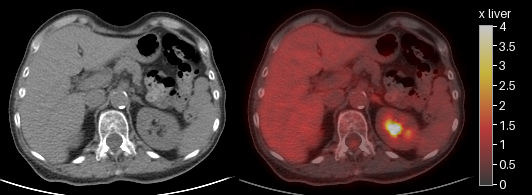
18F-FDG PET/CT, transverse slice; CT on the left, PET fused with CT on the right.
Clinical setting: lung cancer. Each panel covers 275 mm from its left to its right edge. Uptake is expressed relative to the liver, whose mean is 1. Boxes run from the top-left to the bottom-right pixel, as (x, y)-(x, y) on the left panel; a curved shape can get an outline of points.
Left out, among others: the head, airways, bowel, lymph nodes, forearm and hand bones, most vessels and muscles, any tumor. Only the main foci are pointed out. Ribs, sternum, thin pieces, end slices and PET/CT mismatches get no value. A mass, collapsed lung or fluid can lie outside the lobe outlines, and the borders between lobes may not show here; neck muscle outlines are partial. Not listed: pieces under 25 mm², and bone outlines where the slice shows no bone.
Abdominal level.
Left adrenal gland: (132, 95)-(143, 104). Right adrenal gland at (85, 108)-(92, 113). Left kidney (136, 108)-(177, 149): mean uptake 1.2 times the liver's. The right kidney is at (71, 137)-(79, 145). Liver (21, 26)-(136, 162): mean uptake on this slice 1.0 times the whole liver's mean. Pancreas (116, 57)-(142, 85): mean uptake 0.6 times the liver's. Spleen, (176, 104)-(213, 154), mean uptake 0.7 times the liver's. Stomach (126, 32)-(161, 62): mean uptake 0.4 times the liver's. Aorta (109, 90)-(129, 107): mean uptake 0.8 times the liver's. The inferior vena cava is at (85, 89)-(103, 107), mean uptake 0.7 times the liver's. Portal and splenic vein: (80, 74)-(108, 88). The left deep back muscles are at (123, 152)-(165, 173), mean uptake 0.3 times the liver's. Right deep back muscles, (66, 159)-(112, 176), mean uptake 0.3 times the liver's. Vertebra, (94, 110)-(135, 159), mean uptake 0.7 times the liver's. Right ribs at (32, 46)-(36, 51) and (23, 67)-(28, 76) and (19, 88)-(24, 96) and (15, 113)-(19, 125) and (32, 151)-(43, 159) and (73, 157)-(83, 162). Left ribs: (209, 71)-(213, 79) and (214, 91)-(218, 99) and (214, 119)-(218, 129) and (186, 150)-(198, 158) and (147, 152)-(158, 157).
Increased uptake in or close to the left kidney lies at (146, 120)-(163, 136); peak over 4 x liver, where the scale ends.